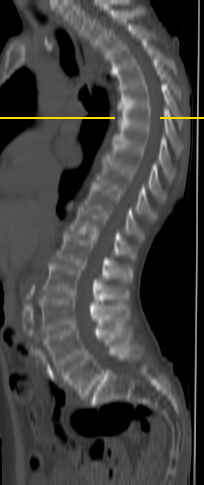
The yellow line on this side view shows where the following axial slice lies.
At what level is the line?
The slice is at T7.
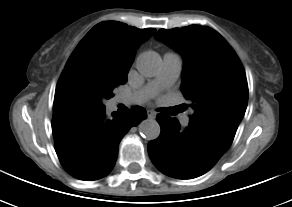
CT, axial slice, soft-tissue window.
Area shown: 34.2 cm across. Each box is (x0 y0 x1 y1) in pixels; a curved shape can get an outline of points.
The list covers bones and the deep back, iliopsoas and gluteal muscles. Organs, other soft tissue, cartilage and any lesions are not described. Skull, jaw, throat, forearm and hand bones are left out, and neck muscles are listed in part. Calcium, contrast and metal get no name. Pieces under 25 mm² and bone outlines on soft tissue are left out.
[{"structure": "part of T6", "location": "(131 182 135 189)"}, {"structure": "T7 vertebra", "location": "(120 138 144 166) and (109 169 159 186)"}, {"structure": "left 3rd rib", "location": "(209 24 216 29)"}, {"structure": "left 4th rib", "location": "(246 68 252 93)"}, {"structure": "left 5th rib", "location": "(245 106 251 120)"}, {"structure": "left 6th rib", "location": "(233 126 241 145)"}, {"structure": "left 7th rib", "location": "(171 171 211 184)"}, {"structure": "right 4th rib", "location": "(49 83 54 109)"}, {"structure": "right 5th rib", "location": "(45 119 50 137)"}, {"structure": "right 6th rib", "location": "(48 146 58 166)"}, {"structure": "right 7th rib", "location": "(73 181 99 187)"}, {"structure": "sternum", "location": "(141 17 168 27)"}, {"structure": "left scapula", "location": "(222 126 261 169)"}, {"structure": "right scapula", "location": "(22 107 46 152)"}, {"structure": "left deep back muscles", "location": "(138 180 160 190)"}, {"structure": "right deep back muscles", "location": "(105 181 129 193)"}]